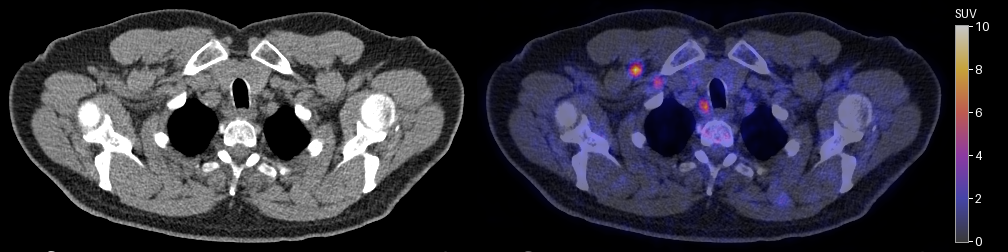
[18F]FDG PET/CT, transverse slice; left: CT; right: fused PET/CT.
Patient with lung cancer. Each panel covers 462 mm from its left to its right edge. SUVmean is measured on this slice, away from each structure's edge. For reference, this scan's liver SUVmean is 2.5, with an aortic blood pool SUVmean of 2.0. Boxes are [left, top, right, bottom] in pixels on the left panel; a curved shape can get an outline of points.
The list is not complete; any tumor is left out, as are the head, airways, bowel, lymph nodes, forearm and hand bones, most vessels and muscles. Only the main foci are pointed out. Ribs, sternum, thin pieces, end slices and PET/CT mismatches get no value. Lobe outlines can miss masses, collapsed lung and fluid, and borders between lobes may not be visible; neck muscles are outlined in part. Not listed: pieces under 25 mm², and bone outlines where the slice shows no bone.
Lower neck and top of the chest.
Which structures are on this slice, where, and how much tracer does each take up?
| Structure | Location | Uptake |
|---|---|---|
| left upper lobe | [265, 109, 307, 157] | SUVmean 0.6, well below the liver |
| right upper lobe | [169, 100, 216, 154] | SUVmean 0.5, well below the liver |
| left thyroid lobe | [241, 64, 267, 94] | SUVmean 1.5, below the liver |
| right thyroid lobe | [217, 65, 240, 91] | SUVmean 1.2, below the liver |
| left deep back muscles | [242, 169, 273, 194] | SUVmean 0.7 |
| right deep back muscles | [197, 164, 230, 193] | SUVmean 0.7 |
| left clavicle | [252, 41, 293, 74] | SUVmean 1.3 |
| right clavicle | [182, 41, 226, 75] | SUVmean 1.4 |
| left humerus | [360, 93, 395, 130] | SUVmean 0.9 |
| right humerus | [78, 101, 103, 129] | - |
| left scapula | [342, 120, 386, 192] | SUVmean 1.3 |
| right scapula | [83, 114, 134, 190] | SUVmean 1.4 |
| vertebrae (parts of two levels) | [225, 121, 254, 145] and [222, 151, 230, 159] and [218, 152, 230, 162] and [248, 154, 257, 163] and [205, 163, 217, 170] and [258, 163, 274, 176] and [229, 164, 242, 194] | SUVmean 2.5 |
| right ribs | [168, 94, 185, 110] and [155, 134, 168, 147] | - |
| left ribs | [295, 106, 310, 119] and [308, 141, 321, 156] and [280, 168, 287, 173] | - |
A focus of increased uptake lies in the lower neck or upper chest, right of the midline, at [152, 62, 165, 76]; peak SUV 9.4 in this picture. There is a focus of increased uptake in the lower neck or upper chest, near the midline (peak SUV 6.7 in this picture), at [222, 99, 232, 112]. Focal uptake in the lower neck or upper chest, right of the midline, at [177, 77, 185, 86]: peak SUV 5.1 in this picture.